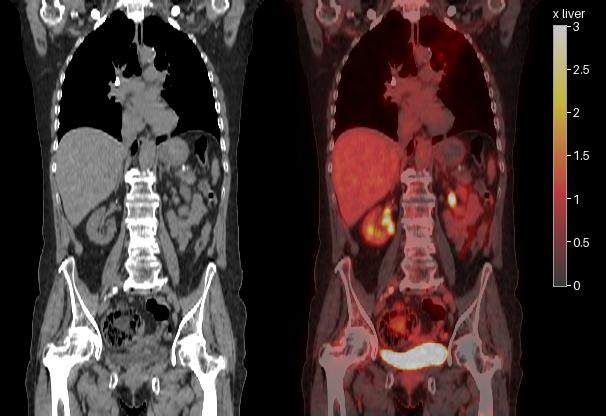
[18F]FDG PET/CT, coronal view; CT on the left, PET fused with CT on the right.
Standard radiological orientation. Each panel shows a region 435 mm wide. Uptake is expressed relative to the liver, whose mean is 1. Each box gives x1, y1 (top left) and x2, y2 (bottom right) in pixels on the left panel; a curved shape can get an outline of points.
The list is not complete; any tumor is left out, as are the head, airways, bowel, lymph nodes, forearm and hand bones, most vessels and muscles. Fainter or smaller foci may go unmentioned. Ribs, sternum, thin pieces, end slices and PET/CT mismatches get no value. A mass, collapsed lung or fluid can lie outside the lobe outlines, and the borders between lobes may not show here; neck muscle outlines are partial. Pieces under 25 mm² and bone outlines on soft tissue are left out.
The plane lies in the middle of the trunk.
| Structure | Location | Uptake |
|---|---|---|
| left adrenal gland | x1=159 y1=166 x2=167 y2=177 | - |
| right adrenal gland | x1=114 y1=172 x2=121 y2=193 | - |
| urinary bladder | x1=107 y1=341 x2=167 y2=365 | peak over 3 x liver, where the scale ends |
| left kidney | x1=180 y1=185 x2=190 y2=202 and x1=178 y1=206 x2=187 y2=215 | - |
| right kidney | x1=86 y1=206 x2=114 y2=243 | mean uptake 1.4 times the liver's |
| liver | x1=56 y1=128 x2=126 y2=224 | mean uptake on this slice 1.0 times the whole liver's mean |
| left lower lobe | x1=174 y1=88 x2=220 y2=140 and x1=156 y1=138 x2=165 y2=143 | mean uptake 0.2 times the liver's |
| right lower lobe | x1=58 y1=100 x2=121 y2=140 and x1=132 y1=141 x2=136 y2=152 | mean uptake 0.2 times the liver's |
| right middle lobe | x1=72 y1=91 x2=116 y2=108 | - |
| left upper lobe | x1=144 y1=19 x2=210 y2=108 | mean uptake 0.3 times the liver's |
| right upper lobe | x1=62 y1=13 x2=134 y2=99 | mean uptake 0.2 times the liver's |
| pancreas | x1=179 y1=169 x2=195 y2=184 | - |
| spleen | x1=211 y1=156 x2=220 y2=184 | - |
| stomach | x1=158 y1=138 x2=188 y2=165 | mean uptake 0.4 times the liver's |
| myocardium | outline 163,103 166,106 170,106 173,112 176,113 177,124 170,133 153,133 150,127 151,122 155,128 168,128 171,124 171,116 163,108 | - |
| left atrium | x1=131 y1=91 x2=161 y2=121 | mean uptake 0.7 times the liver's |
| right atrium | x1=122 y1=109 x2=141 y2=130 | mean uptake 0.7 times the liver's |
| left ventricle | x1=152 y1=106 x2=171 y2=127 | mean uptake 0.6 times the liver's |
| aorta | x1=139 y1=141 x2=154 y2=168 and x1=141 y1=47 x2=154 y2=58 | mean uptake 0.7 times the liver's |
| right iliac artery | x1=108 y1=288 x2=116 y2=296 | - |
| left iliac vein | outline 162,285 168,285 175,294 179,303 178,312 175,312 173,303 169,299 168,294 165,293 164,290 161,290 | - |
| right iliac vein | x1=111 y1=275 x2=121 y2=287 and x1=98 y1=297 x2=107 y2=315 | - |
| inferior vena cava | x1=122 y1=125 x2=136 y2=152 | mean uptake 0.7 times the liver's |
| pulmonary artery | x1=111 y1=81 x2=143 y2=96 and x1=144 y1=69 x2=156 y2=80 | mean uptake 0.7 times the liver's |
| left gluteus medius | x1=210 y1=275 x2=229 y2=349 | mean uptake 0.2 times the liver's |
| right gluteus medius | x1=41 y1=275 x2=64 y2=343 | mean uptake 0.2 times the liver's |
| left gluteus minimus | x1=202 y1=300 x2=216 y2=352 | mean uptake 0.3 times the liver's |
| right gluteus minimus | outline 65,288 68,288 70,294 72,312 63,334 57,340 53,340 65,318 | - |
| left psoas | outline 158,210 160,210 162,224 173,247 177,266 176,281 172,281 166,265 161,235 159,234 160,219 | mean uptake 0.2 times the liver's |
| left iliacus | x1=182 y1=275 x2=204 y2=315 | mean uptake 0.2 times the liver's |
| left iliopsoas | x1=197 y1=385 x2=200 y2=390 | - |
| right iliopsoas | outline 120,225 124,225 124,252 122,259 112,284 100,297 94,315 90,315 84,300 81,299 78,293 76,275 88,291 91,291 92,294 100,293 102,275 111,250 120,234 and x1=67 y1=372 x2=74 y2=381 | mean uptake 0.3 times the liver's |
| left ilium and acetabulum | outline 209,263 214,263 215,271 206,291 202,310 201,334 204,338 203,346 199,346 198,343 188,343 187,346 184,346 183,349 176,353 175,365 172,365 172,347 178,328 185,316 194,309 202,296 | mean uptake 0.3 times the liver's |
| left inferior pubic (ischiopubic) ramus | x1=150 y1=378 x2=159 y2=393 | - |
| right ilium and acetabulum | outline 70,256 72,256 74,263 73,277 77,293 82,300 83,306 86,307 87,312 94,319 99,332 102,344 99,359 96,359 94,347 86,337 76,337 75,334 70,334 73,321 70,288 64,272 59,271 62,263 65,260 69,260 | mean uptake 0.5 times the liver's |
| right inferior pubic (ischiopubic) ramus | x1=109 y1=372 x2=117 y2=387 | - |
| left clavicle | x1=172 y1=6 x2=178 y2=15 | - |
| right clavicle | x1=92 y1=9 x2=98 y2=18 | - |
| left femur | x1=179 y1=341 x2=224 y2=415 | mean uptake 0.2 times the liver's |
| right femur | x1=43 y1=335 x2=93 y2=415 | mean uptake 0.3 times the liver's |
| left humerus | x1=212 y1=0 x2=228 y2=12 | - |
| right humerus | x1=41 y1=0 x2=63 y2=24 | mean uptake 0.3 times the liver's |
| right scapula | x1=72 y1=13 x2=75 y2=15 | - |
| vertebrae (parts of 7 levels) | x1=126 y1=0 x2=143 y2=18 and x1=133 y1=16 x2=139 y2=21 and x1=128 y1=178 x2=155 y2=199 and x1=125 y1=203 x2=157 y2=221 and x1=128 y1=222 x2=155 y2=243 and x1=127 y1=241 x2=159 y2=262 and x1=125 y1=263 x2=160 y2=287 | mean uptake 0.6 times the liver's |
| right ribs | x1=117 y1=0 x2=125 y2=5 and x1=95 y1=16 x2=105 y2=30 and x1=76 y1=38 x2=82 y2=46 and x1=67 y1=56 x2=71 y2=65 and x1=61 y1=75 x2=64 y2=83 and x1=58 y1=91 x2=61 y2=99 and x1=55 y1=106 x2=59 y2=115 and x1=55 y1=119 x2=58 y2=130 and x1=54 y1=141 x2=57 y2=149 and x1=52 y1=163 x2=55 y2=171 and x1=56 y1=194 x2=59 y2=202 | - |
| left ribs | x1=147 y1=3 x2=151 y2=5 and x1=169 y1=19 x2=179 y2=30 and x1=188 y1=34 x2=195 y2=43 and x1=202 y1=53 x2=206 y2=62 and x1=208 y1=72 x2=212 y2=80 and x1=213 y1=88 x2=216 y2=96 and x1=216 y1=103 x2=219 y2=112 and x1=218 y1=119 x2=222 y2=130 and x1=221 y1=141 x2=225 y2=149 and x1=224 y1=163 x2=227 y2=171 and x1=221 y1=188 x2=224 y2=196 | - |
On PET there is increased uptake at x1=172 y1=194 x2=179 y2=205, in or next to the left kidney (peak over 3 x liver, where the scale ends). On PET there is increased uptake at x1=92 y1=228 x2=97 y2=234 and x1=106 y1=210 x2=118 y2=234, in or next to the right kidney (highest among them: peak over 3 x liver, where the scale ends).